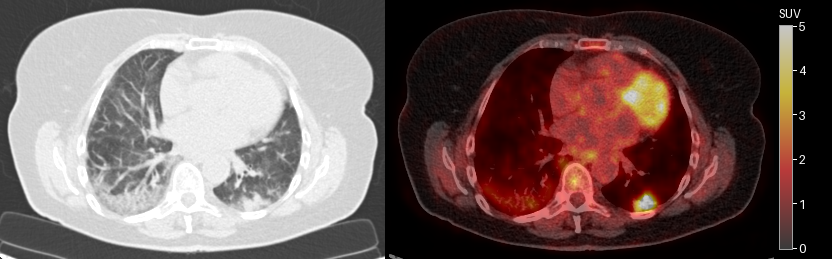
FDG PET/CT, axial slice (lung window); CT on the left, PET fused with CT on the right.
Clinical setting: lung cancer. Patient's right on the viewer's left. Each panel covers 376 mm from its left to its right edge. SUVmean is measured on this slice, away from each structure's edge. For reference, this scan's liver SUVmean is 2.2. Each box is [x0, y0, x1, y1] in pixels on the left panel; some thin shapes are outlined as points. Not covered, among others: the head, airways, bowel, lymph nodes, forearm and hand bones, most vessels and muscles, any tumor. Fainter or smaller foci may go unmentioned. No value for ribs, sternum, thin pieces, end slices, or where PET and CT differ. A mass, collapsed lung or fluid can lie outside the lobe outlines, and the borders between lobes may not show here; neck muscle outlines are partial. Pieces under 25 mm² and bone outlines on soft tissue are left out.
Thoracic level.
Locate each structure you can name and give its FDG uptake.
Structures:
- Left lower lobe: [213, 147, 292, 203]; SUVmean about 0.8, well below the liver
- Right lower lobe: [86, 137, 172, 185] and outline 160,162 164,164 160,174 166,175 163,184 156,183 160,175 155,169 148,183 150,190 147,189 145,176 130,191 128,187 133,181 125,185 122,193 109,193 128,171 148,166 144,174 147,177; SUVmean about 0.8, well below the liver
- Right middle lobe: [86, 51, 181, 142]; SUVmean about 0.8, well below the liver
- Left upper lobe: [245, 99, 301, 175]; SUVmean about 0.7, well below the liver
- Right upper lobe: [140, 48, 173, 53]
- Myocardium: [228, 73, 278, 129]; SUVmean about 3.9, above the liver
- Left atrium: [174, 110, 242, 152]; SUVmean about 1.4, below the liver
- Right atrium: [160, 67, 189, 113]; SUVmean about 1.5, below the liver
- Left ventricle: [225, 87, 265, 119]
- Right ventricle: [197, 54, 255, 87]; SUVmean about 1.5, below the liver
- Aorta: [188, 79, 221, 110] and [203, 156, 229, 184]; SUVmean about 1.5, below the liver
- Left deep back muscles: [194, 214, 232, 229]; SUVmean about 0.8
- Right deep back muscles: [150, 214, 182, 230]; SUVmean about 1.1
- Left scapula: [297, 157, 328, 196]
- Right scapula: [53, 149, 77, 192]
- Sternum: [188, 38, 222, 49]
- Vertebrae (parts of two levels): outline 183,163 198,170 202,198 215,207 219,216 205,210 182,209 157,216 173,199 174,173 and [185, 216, 191, 232]; SUVmean about 2.2
- Right ribs: [89, 83, 104, 116] and [77, 136, 84, 155] and [79, 167, 87, 186] and [125, 192, 171, 221] and [88, 196, 102, 215]
- Left ribs: [257, 53, 269, 61] and [290, 91, 302, 116] and [302, 130, 310, 146] and [300, 154, 309, 169] and [285, 176, 299, 198] and [240, 211, 264, 218]
A focus of increased uptake lies in the chest, left of the midline, next to the left lower lobe and a left rib, at [246, 193, 267, 211]; peak over SUV 5, where the scale ends.